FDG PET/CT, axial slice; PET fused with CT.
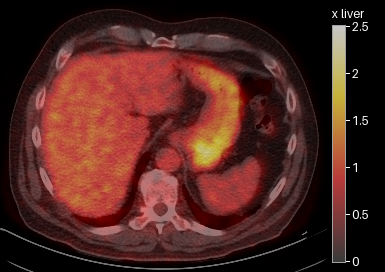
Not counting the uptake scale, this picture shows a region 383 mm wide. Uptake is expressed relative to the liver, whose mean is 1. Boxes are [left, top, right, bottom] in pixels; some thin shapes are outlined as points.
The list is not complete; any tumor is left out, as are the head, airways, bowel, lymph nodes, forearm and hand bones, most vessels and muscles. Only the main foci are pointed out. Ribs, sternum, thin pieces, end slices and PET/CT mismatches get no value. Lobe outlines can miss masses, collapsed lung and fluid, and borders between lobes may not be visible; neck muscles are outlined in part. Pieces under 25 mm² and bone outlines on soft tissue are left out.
Level of the lung bases and upper abdomen.
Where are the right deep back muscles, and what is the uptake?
At [116, 226, 155, 245]; mean uptake 0.3 times the liver's.
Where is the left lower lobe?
Outline 183,186 204,212 215,217 236,215 240,220 221,229 204,225 197,220 189,207.
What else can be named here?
Aorta: [155, 148, 180, 171]; mean uptake 0.8 times the liver's
Spleen: [196, 157, 259, 213]; mean uptake 0.7 times the liver's
Left ribs: [266, 61, 280, 76] and [287, 90, 294, 112] and [287, 135, 295, 154] and [266, 179, 284, 206] and outline 185,219 209,229 220,231 221,233 211,235 196,231 188,227
Sternum: [151, 37, 176, 47]
Right ribs: [56, 50, 69, 69] and [36, 90, 44, 109] and [33, 127, 40, 147] and [40, 169, 52, 194] and [92, 226, 124, 234]
Right lower lobe: outline 145,154 149,157 137,178 136,189 127,212 113,225 97,226 82,220 109,217 127,204 133,193 138,164
Stomach: [172, 58, 240, 171]; mean uptake 1.3 times the liver's; within 1 cm of its outline or inside it: peak uptake 2.1 times the liver's mean
Liver: [41, 52, 178, 216]; here 1.0 times the whole liver's mean
Vertebrae (parts of two levels): [131, 177, 186, 230] and [156, 224, 162, 232]; mean uptake 0.6 times the liver's
Left deep back muscles: [163, 225, 204, 247]; mean uptake 0.2 times the liver's